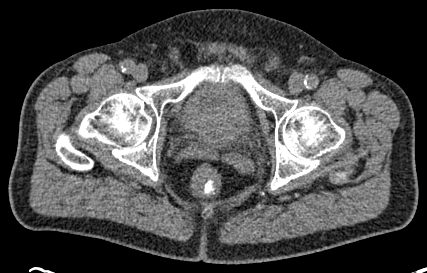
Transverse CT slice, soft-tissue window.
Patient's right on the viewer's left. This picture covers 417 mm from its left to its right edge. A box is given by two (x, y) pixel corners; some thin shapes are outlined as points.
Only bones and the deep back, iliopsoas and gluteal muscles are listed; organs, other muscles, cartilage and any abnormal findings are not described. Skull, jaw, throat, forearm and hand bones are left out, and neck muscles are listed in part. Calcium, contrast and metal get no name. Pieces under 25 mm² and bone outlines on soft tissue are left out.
The slice passes through the pelvis.
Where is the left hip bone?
Outline (231, 65) (246, 68) (256, 83) (268, 92) (296, 101) (296, 111) (287, 120) (282, 119) (284, 134) (294, 152) (318, 162) (313, 169) (271, 189) (276, 172) (274, 121) (239, 84) (222, 80) (223, 70).
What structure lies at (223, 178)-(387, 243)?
Left gluteus maximus.
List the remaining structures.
Left femur: (282, 105)-(345, 159)
Right hip bone: outline (213, 65) (218, 68) (216, 80) (203, 80) (186, 97) (162, 110) (155, 145) (156, 180) (151, 180) (113, 154) (114, 148) (136, 144) (143, 137) (151, 115) (151, 107) (137, 100) (136, 88) (173, 84) (197, 68)
Left gluteus medius: (351, 164)-(373, 183)
Left iliopsoas: (316, 79)-(347, 115)
Right gluteus medius: (39, 121)-(56, 157)
Right gluteus maximus: (34, 165)-(187, 238)
Right femur: (75, 93)-(151, 148) and (56, 134)-(92, 170)
Right iliopsoas: (91, 65)-(121, 87)